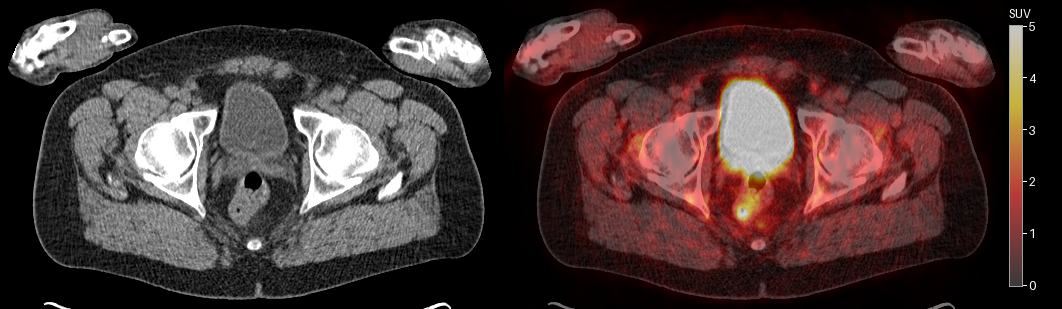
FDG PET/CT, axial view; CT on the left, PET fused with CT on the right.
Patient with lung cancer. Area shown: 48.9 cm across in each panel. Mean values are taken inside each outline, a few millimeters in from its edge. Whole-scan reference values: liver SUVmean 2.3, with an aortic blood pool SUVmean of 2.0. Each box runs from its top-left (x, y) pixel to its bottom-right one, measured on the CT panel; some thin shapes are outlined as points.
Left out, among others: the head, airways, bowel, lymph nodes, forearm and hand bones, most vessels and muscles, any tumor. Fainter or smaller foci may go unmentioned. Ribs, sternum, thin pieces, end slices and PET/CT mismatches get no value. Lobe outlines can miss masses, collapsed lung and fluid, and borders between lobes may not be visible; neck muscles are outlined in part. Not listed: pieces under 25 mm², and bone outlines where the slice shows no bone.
The slice passes through the pelvis.
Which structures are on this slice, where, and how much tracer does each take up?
Urinary bladder, (220, 82) to (287, 157), peak over SUV 5, where the scale ends. Left femoral artery: (333, 87) to (346, 99). Right femoral artery at (165, 87) to (176, 96). Left femoral vein: (316, 91) to (332, 107). Right femoral vein at (177, 90) to (190, 103). The left gluteus maximus is at (279, 194) to (435, 264), SUVmean about 0.7. Right gluteus maximus (84, 196) to (224, 267): SUVmean about 0.7. Right gluteus medius (73, 134) to (115, 192): SUVmean about 0.9. Right gluteus minimus at (111, 150) to (121, 178). The left iliopsoas is at (342, 91) to (384, 129), SUVmean about 0.7. The right iliopsoas is at (124, 88) to (169, 113), SUVmean about 0.5. The left hip bone around the acetabulum is at outline (294, 108) (320, 111) (340, 120) (332, 129) (316, 136) (315, 147) (325, 167) (360, 179) (349, 189) (314, 204) (306, 212) (301, 212) (301, 207) (310, 187) (310, 156) (307, 137) (294, 123), SUVmean about 1.4. Right hip bone around the acetabulum, outline (214, 108) (215, 124) (203, 139) (196, 167) (196, 193) (203, 205) (201, 213) (183, 199) (159, 189) (148, 179) (148, 174) (178, 170) (187, 156) (187, 137) (171, 126) (171, 119) (179, 114), SUVmean about 1.2. Coccyx or lowest sacrum at (247, 239) to (261, 249). The left femur is at (315, 121) to (379, 179) and (380, 172) to (401, 197), SUVmean about 1.1. Right femur (134, 121) to (194, 177): SUVmean about 1.0.
Increased uptake in or close to the urinary bladder lies at (216, 81) to (289, 178); peak over SUV 5, where the scale ends.
Further areas of uptake in the abdomen or pelvis: (234, 207) to (244, 218); peak over SUV 5, where the scale ends.